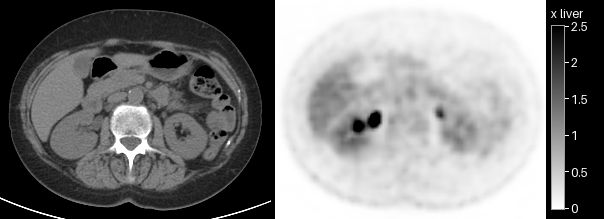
PET/CT with FDG, transverse slice; CT on the left, PET in inverted gray scale on the right.
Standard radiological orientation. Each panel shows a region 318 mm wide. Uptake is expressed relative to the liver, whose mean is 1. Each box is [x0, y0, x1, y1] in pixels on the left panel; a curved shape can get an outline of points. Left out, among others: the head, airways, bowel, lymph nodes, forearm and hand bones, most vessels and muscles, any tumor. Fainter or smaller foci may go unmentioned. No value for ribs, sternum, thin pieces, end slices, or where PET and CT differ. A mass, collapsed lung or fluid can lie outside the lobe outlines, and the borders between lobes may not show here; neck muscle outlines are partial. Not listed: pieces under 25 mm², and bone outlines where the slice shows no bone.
Abdomen.
Gallbladder, [74, 55, 90, 77], about 0.6 x liver. Left kidney, [164, 113, 207, 158], about 0.9 x liver. The right kidney is at [51, 111, 97, 158], about 1.2 x liver. Liver, [31, 49, 98, 140] and [113, 53, 149, 67], mean uptake on this slice 1.1 times the whole liver's mean. Pancreas [98, 70, 137, 94]: about 0.6 x liver. Stomach with its contents [145, 50, 190, 80]: about 0.3 x liver. Aorta: [127, 87, 143, 103]. IVC: [108, 92, 124, 103]. Left paraspinal muscles [136, 156, 181, 189]: about 0.3 x liver. The right paraspinal muscles are at [78, 158, 126, 187], about 0.3 x liver. The left psoas muscle is at [153, 120, 162, 145]. The right psoas muscle is at [100, 120, 108, 144]. Vertebra, [109, 107, 155, 169], about 0.7 x liver.
On PET there is increased uptake at [78, 119, 90, 132] and [92, 112, 104, 127], in or next to the right kidney (highest among them: peak above the display maximum of 2.5 x liver).